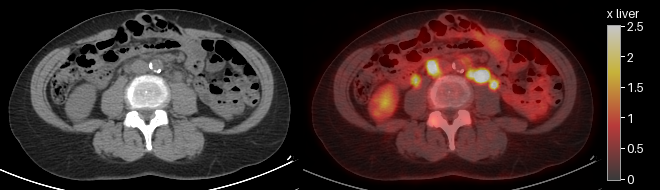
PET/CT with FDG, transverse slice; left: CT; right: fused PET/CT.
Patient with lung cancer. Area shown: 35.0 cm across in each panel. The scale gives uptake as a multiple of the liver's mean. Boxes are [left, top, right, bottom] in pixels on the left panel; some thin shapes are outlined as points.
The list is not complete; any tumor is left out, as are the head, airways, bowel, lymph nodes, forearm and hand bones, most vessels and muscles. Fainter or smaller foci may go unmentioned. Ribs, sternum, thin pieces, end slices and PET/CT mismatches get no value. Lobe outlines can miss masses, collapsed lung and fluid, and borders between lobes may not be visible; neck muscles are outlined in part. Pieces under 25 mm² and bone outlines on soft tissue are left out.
Abdominal level.
| Structure | Location | Uptake |
|---|---|---|
| right kidney | [65, 84, 95, 119] | about 1.2 x liver |
| aorta | [150, 59, 163, 71] | - |
| IVC | [135, 59, 147, 72] | - |
| left paraspinal muscles | [154, 122, 201, 159] | about 0.3 x liver |
| right paraspinal muscles | [95, 126, 142, 159] | about 0.3 x liver |
| left psoas muscle | [171, 83, 195, 113] | about 0.3 x liver |
| right psoas muscle | [101, 79, 125, 115] | about 0.4 x liver |
| vertebrae (parts of two levels) | [128, 76, 164, 106] and [156, 110, 167, 123] and [124, 111, 136, 125] and outline 157,115 163,123 152,130 150,149 148,149 145,135 137,126 132,126 131,121 133,117 138,117 145,126 148,126 | - |
Further areas of uptake in the abdomen or pelvis: [166, 70, 186, 82], [124, 61, 134, 73], [188, 81, 193, 88] and [111, 77, 114, 83]; highest among them: peak above the display maximum of 2.5 x liver.